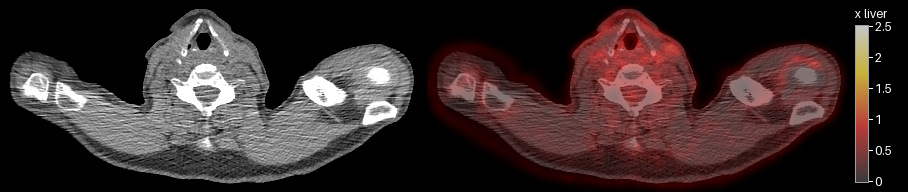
PET/CT with FDG, axial view; CT on the left, PET fused with CT on the right.
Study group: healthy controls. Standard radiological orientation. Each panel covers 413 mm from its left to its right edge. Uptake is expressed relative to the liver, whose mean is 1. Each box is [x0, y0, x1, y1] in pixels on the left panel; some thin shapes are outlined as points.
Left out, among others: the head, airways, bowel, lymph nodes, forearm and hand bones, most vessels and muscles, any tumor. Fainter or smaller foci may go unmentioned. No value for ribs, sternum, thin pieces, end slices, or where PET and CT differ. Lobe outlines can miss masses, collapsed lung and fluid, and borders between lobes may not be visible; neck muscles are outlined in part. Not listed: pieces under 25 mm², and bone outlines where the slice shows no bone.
The slice passes through the lower neck.
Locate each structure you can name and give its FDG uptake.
[{"structure": "left paraspinal muscles (part)", "location": "[215, 108, 239, 144]", "uptake": "about 0.4 x liver"}, {"structure": "right paraspinal muscles (part)", "location": "[169, 107, 197, 140]", "uptake": "about 0.4 x liver"}, {"structure": "left clavicle", "location": "[303, 76, 356, 106]", "uptake": "about 0.2 x liver"}, {"structure": "right clavicle", "location": "[55, 83, 87, 108]", "uptake": "about 0.2 x liver"}, {"structure": "left humerus", "location": "[367, 63, 390, 91]"}, {"structure": "left scapula", "location": "[363, 88, 395, 125]", "uptake": "about 0.2 x liver"}, {"structure": "right scapula", "location": "[23, 74, 48, 100]", "uptake": "about 0.4 x liver"}, {"structure": "vertebrae (parts of two levels)", "location": "[195, 64, 214, 72] and [171, 71, 242, 107]"}]